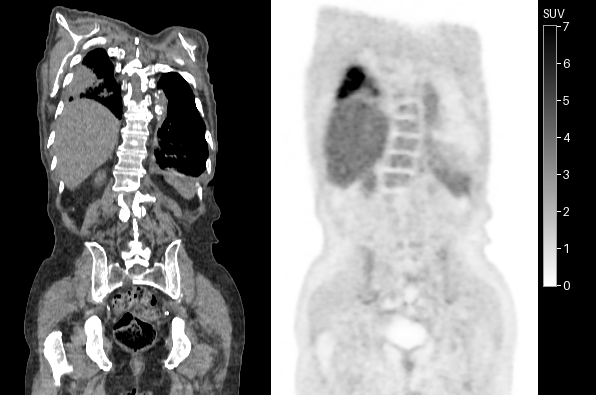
[18F]FDG PET/CT, coronal reformat; left: CT; right: PET, darker meaning more uptake.
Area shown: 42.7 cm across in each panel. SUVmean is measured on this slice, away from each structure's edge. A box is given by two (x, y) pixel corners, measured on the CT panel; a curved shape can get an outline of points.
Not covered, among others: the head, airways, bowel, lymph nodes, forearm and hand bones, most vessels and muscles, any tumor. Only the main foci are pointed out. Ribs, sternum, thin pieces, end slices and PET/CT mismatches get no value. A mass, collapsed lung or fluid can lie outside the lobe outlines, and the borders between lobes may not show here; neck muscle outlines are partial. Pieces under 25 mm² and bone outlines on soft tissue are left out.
The plane lies in the back part of the trunk.
On this slice:
Right kidney: (95, 172)-(104, 183)
Liver: (54, 98)-(118, 189); SUVmean 3.6
Left lower lobe: (154, 72)-(207, 175); SUVmean 1.1, well below the liver
Right lower lobe: outline (94, 49) (102, 49) (113, 65) (114, 78) (119, 86) (120, 118) (115, 117) (106, 106) (105, 101) (100, 103) (96, 101) (98, 98) (104, 100) (110, 97) (111, 91) (108, 89) (105, 79) (97, 73) (96, 68) (86, 62) (82, 62) (84, 56); SUVmean 1.3, well below the liver
Spleen: (163, 170)-(195, 199); SUVmean 3.0, below the liver
Aorta: (155, 91)-(166, 115)
Left deep back muscles: (139, 204)-(174, 248) and (140, 44)-(155, 64); SUVmean 1.2
Right deep back muscles: (98, 219)-(130, 254) and (116, 37)-(134, 60); SUVmean 1.1
Left gluteus maximus: (194, 274)-(229, 338); SUVmean 1.1
Right gluteus maximus: (39, 277)-(71, 331); SUVmean 1.3
Left gluteus medius: (178, 248)-(194, 301); SUVmean 1.3
Right gluteus medius: (73, 249)-(91, 297); SUVmean 1.2
Right psoas: (101, 181)-(112, 211); SUVmean 1.0
Left hip bone: (164, 318)-(190, 368); SUVmean 1.0
Left ilium: (165, 239)-(179, 299); SUVmean 1.8
Right ilium: (84, 242)-(107, 303); SUVmean 2.0
Right hip bone: (84, 316)-(110, 369); SUVmean 1.1
Sacrum: (105, 256)-(166, 292); SUVmean 1.6
Right femur: (44, 332)-(70, 385); SUVmean 0.5
Left scapula: outline (180, 35) (189, 46) (193, 46) (193, 59) (190, 57) (185, 47) (182, 45)
Right scapula: outline (57, 14) (64, 19) (69, 31) (75, 35) (80, 35) (81, 37) (82, 35) (88, 35) (95, 29) (95, 26) (97, 31) (87, 38) (78, 40) (74, 52) (66, 58) (61, 68) (57, 79) (57, 89) (52, 96) (54, 83) (62, 61) (73, 50) (74, 46) (70, 33) (58, 22)
Vertebrae (parts of 14 levels): (135, 39)-(137, 43) and (117, 49)-(124, 59) and (136, 51)-(138, 57) and (126, 60)-(140, 67) and (135, 67)-(152, 80) and (122, 68)-(133, 74) and (141, 79)-(145, 92) and (126, 84)-(130, 99) and (125, 100)-(148, 115) and (122, 118)-(147, 134) and (119, 135)-(146, 152) and (115, 153)-(144, 171) and (112, 172)-(141, 190) and outline (137, 191) (141, 195) (148, 195) (154, 199) (151, 199) (150, 201) (147, 201) (146, 199) (144, 201) (139, 201) (137, 206) (140, 209) (140, 213) (139, 215) (134, 215) (132, 205) and outline (119, 195) (121, 195) (122, 203) (124, 204) (129, 214) (125, 220) (123, 218) (123, 207) (118, 203) and (142, 207)-(144, 215) and (119, 209)-(122, 220) and (133, 219)-(136, 231) and (130, 233)-(139, 245) and (122, 246)-(147, 257); SUVmean 2.3
Right ribs: (83, 39)-(104, 48) and (108, 47)-(116, 55) and (70, 56)-(78, 66) and (116, 63)-(121, 71) and (63, 74)-(71, 87) and (122, 81)-(125, 90) and (123, 95)-(127, 104) and (54, 102)-(61, 118) and (47, 132)-(53, 146) and (51, 156)-(55, 169) and (59, 181)-(62, 192)
Left ribs: (177, 60)-(182, 64) and (154, 63)-(170, 71) and (181, 72)-(195, 87) and (148, 79)-(154, 87) and (147, 95)-(150, 104) and (196, 98)-(202, 117) and (147, 112)-(151, 120) and (205, 132)-(212, 148) and (206, 160)-(209, 173) and (198, 188)-(201, 199)
A focus of increased uptake lies in the lower chest or upper abdomen, right of the midline, at (67, 67)-(94, 97); peak above SUV 7, the top of the scale.